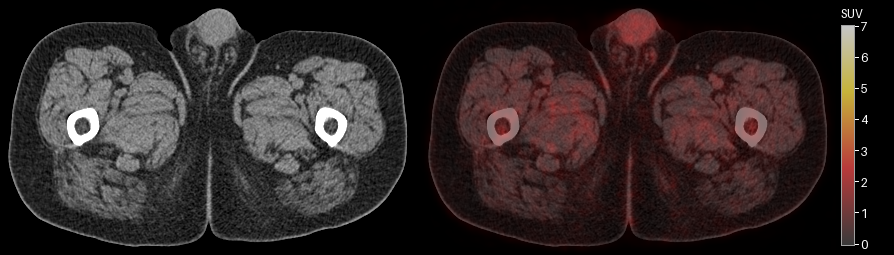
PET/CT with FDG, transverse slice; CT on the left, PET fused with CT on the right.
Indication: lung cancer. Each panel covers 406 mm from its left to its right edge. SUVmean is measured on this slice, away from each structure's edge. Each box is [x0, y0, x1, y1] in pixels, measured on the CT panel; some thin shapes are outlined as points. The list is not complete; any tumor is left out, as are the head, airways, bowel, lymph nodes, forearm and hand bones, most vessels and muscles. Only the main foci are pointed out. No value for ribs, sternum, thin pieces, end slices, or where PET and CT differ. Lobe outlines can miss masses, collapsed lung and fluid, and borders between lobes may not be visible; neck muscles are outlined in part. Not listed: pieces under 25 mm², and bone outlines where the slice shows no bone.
Level of the upper thighs, below the pelvic bones.
| Structure | Location | Uptake |
|---|---|---|
| left gluteus maximus | [282, 159, 350, 209] | SUVmean about 0.5 |
| right gluteus maximus | [59, 158, 142, 217] | SUVmean about 0.5 |
| left femur | [315, 107, 346, 146] | SUVmean about 0.9 |
| right femur | [67, 108, 98, 145] | SUVmean about 1.0 |